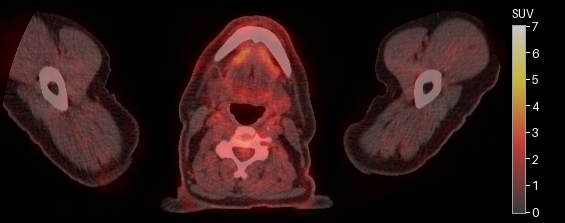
FDG PET/CT, axial view; fused image.
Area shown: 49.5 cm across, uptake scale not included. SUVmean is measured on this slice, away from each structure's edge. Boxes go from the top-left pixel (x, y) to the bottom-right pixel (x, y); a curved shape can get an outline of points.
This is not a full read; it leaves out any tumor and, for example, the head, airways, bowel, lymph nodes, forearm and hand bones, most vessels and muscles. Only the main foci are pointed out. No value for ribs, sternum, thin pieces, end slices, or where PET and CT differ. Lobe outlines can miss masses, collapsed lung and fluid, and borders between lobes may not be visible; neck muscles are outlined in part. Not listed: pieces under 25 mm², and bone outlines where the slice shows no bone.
Level of the middle cervical spine.
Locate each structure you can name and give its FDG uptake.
Left humerus (414, 68) to (441, 108): mean SUV 0.6. Right humerus, (39, 66) to (67, 110), mean SUV 0.7. Cervical vertebrae (parts of two levels) at (235, 125) to (254, 134) and outline (255, 135) (261, 139) (270, 138) (270, 141) (259, 141) (260, 145) (267, 147) (267, 155) (252, 160) (243, 168) (247, 177) (235, 177) (237, 162) (227, 155) (221, 157) (215, 148) (221, 141) (228, 144) (234, 138) (248, 142).